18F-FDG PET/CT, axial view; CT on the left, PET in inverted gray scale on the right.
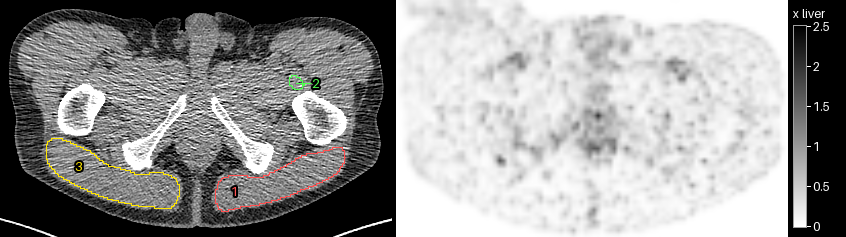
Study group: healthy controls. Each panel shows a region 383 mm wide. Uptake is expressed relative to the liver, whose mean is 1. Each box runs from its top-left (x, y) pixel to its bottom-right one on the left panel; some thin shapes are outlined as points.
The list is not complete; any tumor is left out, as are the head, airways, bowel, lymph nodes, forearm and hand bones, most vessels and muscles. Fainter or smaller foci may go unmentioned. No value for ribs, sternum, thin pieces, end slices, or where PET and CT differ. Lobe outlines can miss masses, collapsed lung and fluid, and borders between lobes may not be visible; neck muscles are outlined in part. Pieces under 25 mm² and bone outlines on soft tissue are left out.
Pelvic level.
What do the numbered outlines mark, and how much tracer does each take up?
1: left gluteus maximus, mean uptake 0.2 times the liver's
2: left iliopsoas
3: right gluteus maximus, mean uptake 0.2 times the liver's
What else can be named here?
Left inferior pubic (ischiopubic) ramus and ischium: outline (209, 95) (217, 98) (246, 137) (273, 146) (267, 168) (252, 173) (246, 166) (248, 158) (215, 116); mean uptake 0.4 times the liver's
Right inferior pubic (ischiopubic) ramus and ischium: outline (184, 93) (187, 105) (151, 150) (150, 166) (132, 168) (124, 157) (123, 144) (148, 137) (168, 117) (169, 109); mean uptake 0.5 times the liver's
Left femur: (292, 91) to (346, 145); mean uptake 0.2 times the liver's
Right femur: (57, 84) to (105, 135); mean uptake 0.2 times the liver's